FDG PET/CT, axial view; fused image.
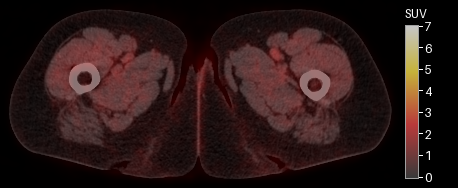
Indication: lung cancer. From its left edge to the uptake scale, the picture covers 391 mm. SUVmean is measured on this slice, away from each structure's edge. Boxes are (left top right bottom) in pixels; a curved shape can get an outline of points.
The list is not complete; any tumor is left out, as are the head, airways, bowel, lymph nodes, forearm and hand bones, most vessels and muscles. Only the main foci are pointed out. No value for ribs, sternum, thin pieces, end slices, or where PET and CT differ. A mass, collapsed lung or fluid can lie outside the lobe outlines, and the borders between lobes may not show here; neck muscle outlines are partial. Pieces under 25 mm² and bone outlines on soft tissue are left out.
Upper thighs.
[{"structure": "left gluteus maximus", "location": "(297 113 334 140)", "uptake": "SUVmean 0.7"}, {"structure": "right gluteus maximus", "location": "(63 110 99 138)", "uptake": "SUVmean 0.6"}, {"structure": "left femur", "location": "(300 69 329 100)", "uptake": "SUVmean 0.8"}, {"structure": "right femur", "location": "(69 62 99 93)", "uptake": "SUVmean 0.7"}]